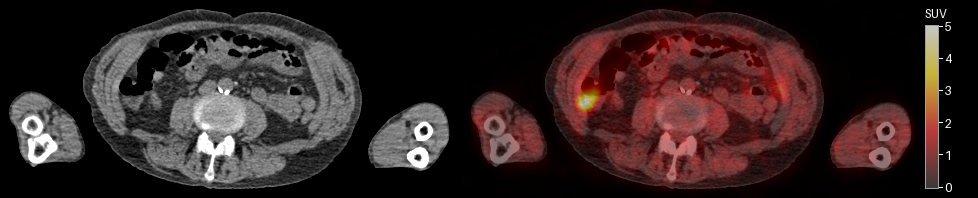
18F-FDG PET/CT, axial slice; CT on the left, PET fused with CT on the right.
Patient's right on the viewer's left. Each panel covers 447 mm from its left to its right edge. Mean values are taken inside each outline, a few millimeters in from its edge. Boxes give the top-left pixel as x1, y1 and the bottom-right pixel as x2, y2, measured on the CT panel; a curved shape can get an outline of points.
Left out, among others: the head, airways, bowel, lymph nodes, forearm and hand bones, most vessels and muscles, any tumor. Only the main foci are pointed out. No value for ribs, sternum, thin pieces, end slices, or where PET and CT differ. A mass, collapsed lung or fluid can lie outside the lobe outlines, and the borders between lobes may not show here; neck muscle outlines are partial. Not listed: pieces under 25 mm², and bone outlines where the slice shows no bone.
Abdominal level.
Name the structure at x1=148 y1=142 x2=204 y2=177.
Right deep back muscles, SUVmean 0.8.
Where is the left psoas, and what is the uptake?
At x1=247 y1=102 x2=264 y2=137; SUVmean 1.3.
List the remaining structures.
Inferior vena cava: x1=199 y1=81 x2=215 y2=94
Vertebrae (parts of two levels): x1=196 y1=133 x2=206 y2=151 and x1=225 y1=136 x2=234 y2=152 and outline 207,139 208,141 211,142 212,144 212,149 213,150 217,149 218,148 218,145 220,144 221,142 223,142 224,141 226,142 227,144 227,149 229,150 229,154 215,154 214,155 214,157 212,158 212,171 214,172 214,175 212,176 212,178 207,178 205,177 205,173 207,172 208,167 210,166 210,162 212,161 212,158 213,157 213,152 212,151 210,152 209,154 208,154 207,152 204,152 202,151 201,149 202,148 202,144 203,144 204,142 207,140
Left deep back muscles: x1=219 y1=149 x2=280 y2=181; SUVmean 0.9
Aorta: x1=218 y1=78 x2=232 y2=91
Right psoas: x1=170 y1=98 x2=192 y2=131; SUVmean 1.2
There is increased uptake outside the named organs at x1=119 y1=97 x2=127 y2=107 (peak above SUV 5, the top of the scale).